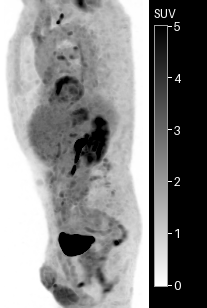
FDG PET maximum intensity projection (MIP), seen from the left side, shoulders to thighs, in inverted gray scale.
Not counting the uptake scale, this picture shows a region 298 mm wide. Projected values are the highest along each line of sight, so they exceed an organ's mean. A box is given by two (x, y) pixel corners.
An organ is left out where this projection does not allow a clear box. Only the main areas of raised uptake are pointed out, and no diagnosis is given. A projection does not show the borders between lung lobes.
Heart, (33, 68)-(85, 118), peak above SUV 5, the top of the scale. The liver is at (25, 94)-(109, 176), projected value about SUV 2.8. The urinary bladder is at (56, 231)-(95, 257), peak above SUV 5, the top of the scale. Kidney region, (68, 114)-(109, 167), peak above SUV 5, the top of the scale.
There is a focus of increased uptake at the level of the lower neck or upper chest (peak above SUV 5, the top of the scale), at (75, 0)-(85, 8).
Further areas of uptake project over the abdomen or pelvis at (112, 238)-(121, 245) and (71, 164)-(76, 176); highest among them: peak above SUV 5, the top of the scale.